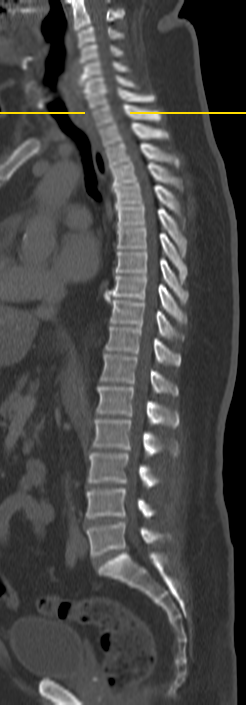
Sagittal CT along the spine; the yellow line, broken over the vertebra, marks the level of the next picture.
Level: T1.
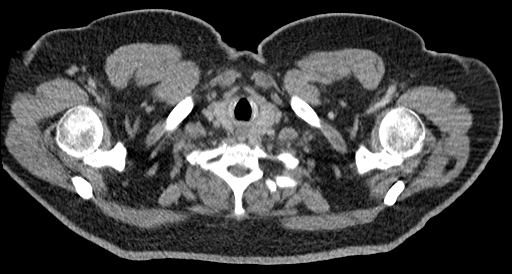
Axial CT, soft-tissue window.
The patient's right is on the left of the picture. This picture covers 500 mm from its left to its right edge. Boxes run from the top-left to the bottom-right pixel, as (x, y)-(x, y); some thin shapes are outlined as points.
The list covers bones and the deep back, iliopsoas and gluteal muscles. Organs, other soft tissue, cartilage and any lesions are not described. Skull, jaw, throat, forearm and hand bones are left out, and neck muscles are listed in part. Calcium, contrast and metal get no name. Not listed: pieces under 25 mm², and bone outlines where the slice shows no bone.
| Structure | Location |
|---|---|
| T1 vertebra | outline (237, 145) (253, 150) (257, 169) (262, 171) (262, 175) (252, 179) (240, 193) (240, 213) (235, 212) (237, 200) (231, 185) (219, 173) (201, 167) (203, 162) (217, 162) (228, 148) |
| part of T2 | (266, 180)-(274, 190) |
| left 1st rib | (278, 154)-(297, 167) |
| left 2nd rib | (275, 176)-(293, 185) |
| right 1st rib | (188, 148)-(222, 163) |
| left clavicle | (291, 97)-(320, 127) |
| right clavicle | (165, 97)-(193, 130) |
| left humerus | (379, 108)-(424, 159) |
| right humerus | (56, 106)-(102, 158) |
| left scapula | (356, 146)-(403, 172) and (384, 181)-(403, 204) |
| right scapula | (81, 143)-(125, 170) and (72, 177)-(92, 198) |
| left deep back muscles | (244, 184)-(276, 213) |
| right deep back muscles | (198, 177)-(230, 207) |